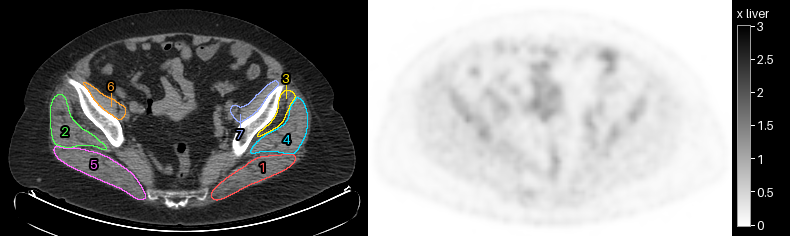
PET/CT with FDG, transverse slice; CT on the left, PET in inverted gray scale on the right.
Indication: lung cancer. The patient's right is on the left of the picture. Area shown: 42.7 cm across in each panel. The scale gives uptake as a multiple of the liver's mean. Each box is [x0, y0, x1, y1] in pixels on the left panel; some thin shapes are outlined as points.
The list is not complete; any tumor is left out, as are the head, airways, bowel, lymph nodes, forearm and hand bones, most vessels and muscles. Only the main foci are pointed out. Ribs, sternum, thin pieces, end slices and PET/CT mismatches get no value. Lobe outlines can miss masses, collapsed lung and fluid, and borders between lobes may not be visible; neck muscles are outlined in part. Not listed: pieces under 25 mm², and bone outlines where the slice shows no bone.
The slice passes through the pelvis.
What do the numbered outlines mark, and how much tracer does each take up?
1: left gluteus maximus, mean uptake 0.3 times the liver's
2: right gluteus medius, mean uptake 0.3 times the liver's
3: left gluteus minimus, mean uptake 0.3 times the liver's
4: left gluteus medius, mean uptake 0.3 times the liver's
5: right gluteus maximus, mean uptake 0.3 times the liver's
6: right iliopsoas, mean uptake 0.4 times the liver's
7: left iliopsoas, mean uptake 0.3 times the liver's
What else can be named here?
Left external iliac artery: [225, 101, 230, 109]
Right external iliac artery: [121, 104, 131, 112]
Left external iliac vein: [225, 112, 232, 120]
Right external iliac vein: [131, 108, 136, 112]
Right gluteus minimus: outline 66,87 73,90 80,107 99,129 101,135 86,127 76,117 65,94
Left ilium: outline 279,86 282,88 274,115 253,135 246,148 236,155 233,141 237,129 258,112 272,91; mean uptake 0.7 times the liver's
Right ilium: outline 69,79 80,84 98,106 119,123 122,141 118,146 114,146 85,114 79,95; mean uptake 0.8 times the liver's
Sacrum: [147, 188, 207, 206]; mean uptake 0.3 times the liver's